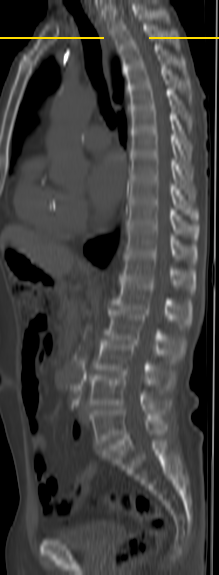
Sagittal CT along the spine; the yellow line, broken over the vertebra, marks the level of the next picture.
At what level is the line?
The line crosses the T2 vertebral body.
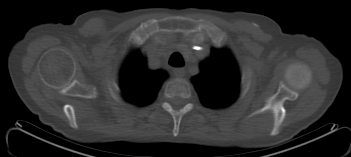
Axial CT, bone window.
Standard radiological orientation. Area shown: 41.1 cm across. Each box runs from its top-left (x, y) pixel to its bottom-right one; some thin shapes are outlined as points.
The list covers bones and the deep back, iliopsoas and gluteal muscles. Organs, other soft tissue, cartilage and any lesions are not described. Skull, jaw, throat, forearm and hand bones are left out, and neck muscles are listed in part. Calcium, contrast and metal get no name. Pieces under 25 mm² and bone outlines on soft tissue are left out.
T2 vertebra: (164, 79) to (190, 98) and outline (163, 104) (176, 111) (191, 105) (191, 108) (181, 116) (176, 135) (173, 134) (173, 117) (162, 106). Left 2nd rib at (241, 74) to (249, 97). Right 1st rib: (132, 37) to (143, 44). The right 2nd rib is at (110, 83) to (119, 101). Sternum at (155, 16) to (201, 35). Left clavicle at (192, 32) to (205, 43). The right clavicle is at (153, 34) to (164, 42). The left humerus is at (282, 61) to (312, 93). Right humerus: (38, 49) to (75, 90). The left scapula is at outline (281, 81) (298, 94) (296, 98) (287, 99) (283, 103) (286, 118) (280, 130) (272, 134) (273, 114) (269, 110) (258, 111) (263, 107) (264, 99) (277, 90). Right scapula at (59, 79) to (96, 97) and (63, 104) to (76, 126). The left deep back muscles are at (182, 114) to (205, 133). Right deep back muscles at (147, 110) to (171, 130).